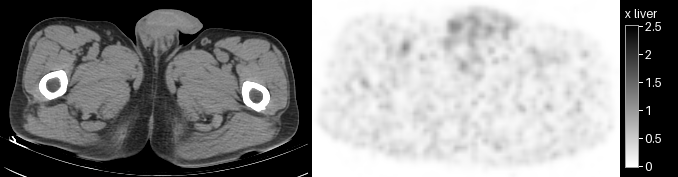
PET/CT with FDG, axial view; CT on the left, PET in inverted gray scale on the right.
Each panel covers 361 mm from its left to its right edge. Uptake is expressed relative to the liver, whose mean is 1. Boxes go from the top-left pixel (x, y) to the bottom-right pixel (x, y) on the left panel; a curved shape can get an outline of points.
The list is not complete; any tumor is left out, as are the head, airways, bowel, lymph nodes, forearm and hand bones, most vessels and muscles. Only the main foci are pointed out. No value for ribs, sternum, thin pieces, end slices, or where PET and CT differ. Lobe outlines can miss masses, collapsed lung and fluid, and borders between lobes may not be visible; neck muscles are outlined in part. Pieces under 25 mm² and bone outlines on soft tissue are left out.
Level of the upper thighs, below the pelvic bones.
Anatomy and uptake:
- Left gluteus maximus: (184, 116) to (273, 155); mean uptake 0.2 times the liver's
- Right gluteus maximus: (29, 108) to (97, 143); mean uptake 0.2 times the liver's
- Left femur: (242, 81) to (269, 110); mean uptake 0.2 times the liver's
- Right femur: (39, 70) to (67, 99); mean uptake 0.3 times the liver's